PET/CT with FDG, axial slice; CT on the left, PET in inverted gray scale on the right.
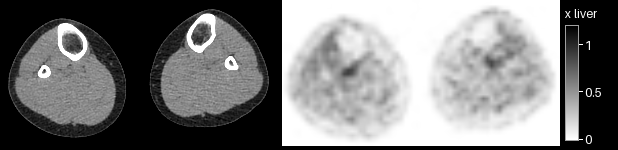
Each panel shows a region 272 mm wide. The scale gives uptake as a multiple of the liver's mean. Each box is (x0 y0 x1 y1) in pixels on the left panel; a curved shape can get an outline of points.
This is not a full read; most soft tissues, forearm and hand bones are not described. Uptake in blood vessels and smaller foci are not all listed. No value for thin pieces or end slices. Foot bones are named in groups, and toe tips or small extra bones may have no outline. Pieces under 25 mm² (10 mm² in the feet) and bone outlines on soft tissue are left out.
Lower legs.
Left fibula at (225 56 237 70). Right fibula: (38 65 50 78). Left tibia (187 13 215 52): about 0.1 x liver. Right tibia, (57 23 86 60), about 0.1 x liver.